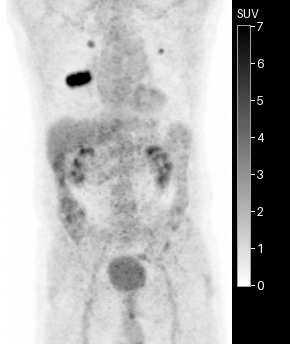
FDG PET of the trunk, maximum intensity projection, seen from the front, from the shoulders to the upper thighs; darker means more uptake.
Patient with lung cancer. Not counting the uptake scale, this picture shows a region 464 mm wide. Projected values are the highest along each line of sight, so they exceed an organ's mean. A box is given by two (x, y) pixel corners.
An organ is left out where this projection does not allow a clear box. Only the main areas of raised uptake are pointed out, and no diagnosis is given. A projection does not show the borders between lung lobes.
[{"structure": "heart", "location": "(93, 76)-(169, 126)", "uptake": "peak SUV 3.1 in this picture"}, {"structure": "liver", "location": "(43, 117)-(134, 171)", "uptake": "projected value about SUV 2.7"}, {"structure": "left kidney", "location": "(138, 143)-(176, 195)", "uptake": "peak SUV 6.0 in this picture"}, {"structure": "right kidney", "location": "(59, 144)-(97, 194)", "uptake": "peak SUV 6.0 in this picture"}, {"structure": "urinary bladder", "location": "(106, 257)-(147, 296)", "uptake": "peak SUV 4.5 in this picture"}]
An area of increased uptake lies in the chest, right of the midline, covering (64, 70)-(92, 89); peak above SUV 7, the top of the scale. A focus of increased uptake lies in the right lung field, in or next to the right upper lobe, at (87, 41)-(93, 47); peak SUV 4.0 in this picture.